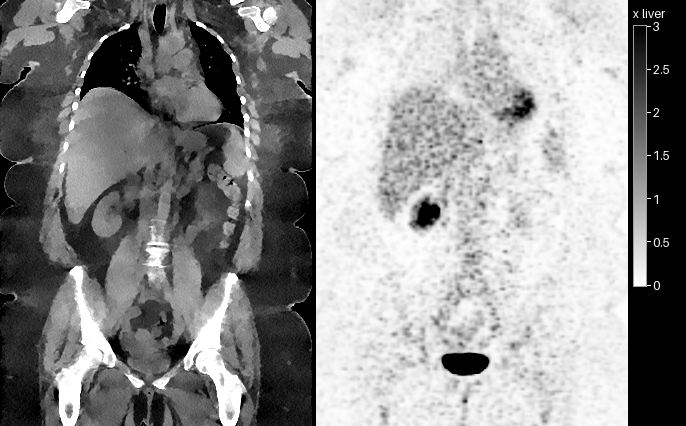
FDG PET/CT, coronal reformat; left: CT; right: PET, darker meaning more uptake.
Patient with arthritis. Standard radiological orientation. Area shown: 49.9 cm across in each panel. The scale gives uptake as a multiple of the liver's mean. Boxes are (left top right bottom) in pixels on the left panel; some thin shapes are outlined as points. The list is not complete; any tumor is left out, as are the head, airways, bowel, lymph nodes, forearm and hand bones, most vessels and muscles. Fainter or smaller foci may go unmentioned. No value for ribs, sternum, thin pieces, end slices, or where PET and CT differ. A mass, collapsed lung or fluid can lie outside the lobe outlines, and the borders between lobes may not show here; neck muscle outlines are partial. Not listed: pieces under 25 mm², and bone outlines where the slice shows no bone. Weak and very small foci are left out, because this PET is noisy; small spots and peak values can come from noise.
The plane lies in the middle of the trunk.
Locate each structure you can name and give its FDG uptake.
On this slice:
- Urinary bladder: (128 354 168 371); peak above 3 times the liver's mean, the top of the scale
- Right kidney: (91 191 120 236); mean uptake 2.9 times the liver's
- Liver: (65 86 165 221); mean uptake on this slice 1.0 times the whole liver's mean
- Left lower lobe: (236 124 242 125)
- Right lower lobe: (121 87 141 100) and (79 86 90 96)
- Right middle lobe: (82 65 139 90); mean uptake 0.4 times the liver's
- Left upper lobe: (191 22 242 123); mean uptake 0.2 times the liver's
- Right upper lobe: (89 24 140 70); mean uptake 0.3 times the liver's
- Pancreas: (187 159 203 180); mean uptake 0.7 times the liver's
- Spleen: (223 127 246 175); mean uptake 0.7 times the liver's
- Stomach: (175 130 206 150); mean uptake 0.6 times the liver's
- Left thyroid lobe: (168 6 174 14)
- Myocardium: outline 194,85 207,87 217,97 219,104 217,118 206,123 193,124 181,123 175,118 175,111 186,119 201,119 212,113 213,104 211,100 201,91 191,90; mean uptake 1.4 times the liver's
- Left atrium: (151 77 187 106); mean uptake 0.8 times the liver's
- Left ventricle: (176 90 212 118); mean uptake 1.7 times the liver's
- Aorta: (157 180 172 225) and (159 35 183 54); mean uptake 0.8 times the liver's
- Left iliac vein: outline 161,275 166,277 175,304 180,311 184,328 179,334 175,333 171,304 157,284 157,277; mean uptake 0.9 times the liver's
- Right iliac vein: outline 140,264 142,264 144,269 142,279 131,303 123,311 125,312 125,318 118,324 121,312 129,304 133,295 133,285; mean uptake 0.6 times the liver's
- Inferior vena cava: outline 156,116 159,119 156,121 158,123 156,125 156,144 151,160 153,161 153,178 151,179 150,199 153,204 153,210 146,220 146,233 143,234 140,224 142,219 140,192 144,184 146,162 152,155 156,123 154,119; mean uptake 0.7 times the liver's
- Portal and splenic vein: (187 166 189 169)
- Pulmonary artery: (164 49 190 69); mean uptake 0.8 times the liver's
- Left gluteus medius: (228 285 253 366); mean uptake 0.2 times the liver's
- Right gluteus medius: (42 277 73 370); mean uptake 0.3 times the liver's
- Left gluteus minimus: (220 314 236 366); mean uptake 0.3 times the liver's
- Right gluteus minimus: (60 305 79 360); mean uptake 0.2 times the liver's
- Left iliopsoas: (172 236 221 334); mean uptake 0.3 times the liver's
- Right iliopsoas: (83 229 139 333); mean uptake 0.3 times the liver's
- Left ilium and acetabulum: outline 229,272 237,275 238,280 228,305 221,316 218,334 220,348 200,351 193,357 193,363 190,368 186,369 183,365 183,357 188,353 194,340 207,326 222,304; mean uptake 0.7 times the liver's
- Left pubic bone: (152 376 169 389); mean uptake 0.7 times the liver's
- Right ilium and acetabulum: outline 74,266 78,266 80,270 84,304 89,312 90,319 106,340 112,353 120,361 120,365 105,364 95,349 82,344 79,309 74,298 73,279 68,274 68,271; mean uptake 0.6 times the liver's
- Right pubic bone: (126 371 144 386); mean uptake 0.7 times the liver's
- Left clavicle: (229 0 246 4)
- Left femur: (196 349 242 425); mean uptake 0.5 times the liver's
- Right femur: (56 345 101 425); mean uptake 0.5 times the liver's
- Left humerus: (262 5 277 23); mean uptake 0.4 times the liver's
- Right humerus: (55 0 62 8)
- Left scapula: (238 1 270 30); mean uptake 0.6 times the liver's
- Right scapula: (56 0 89 21); mean uptake 0.6 times the liver's
- Vertebrae (parts of two levels): (147 241 163 244) and (146 247 167 255) and (149 260 160 265)
- Right ribs: (118 24 128 30) and (99 35 106 40) and (88 52 92 58) and (80 70 84 76) and (75 87 79 94) and (72 102 76 109) and (69 120 73 130) and (63 142 67 149) and (60 165 62 171)
- Left ribs: (196 21 205 28) and (216 36 223 43) and (230 55 234 61) and (236 76 239 83) and (240 96 243 103) and (244 114 248 120) and (244 127 248 135) and (246 149 249 156) and (249 172 252 179) and (244 201 249 205)
On PET there is increased uptake at (97 199 123 226), in or next to the right kidney (peak above 3 times the liver's mean, the top of the scale). The bladder's uptake reaches beyond its CT outline.